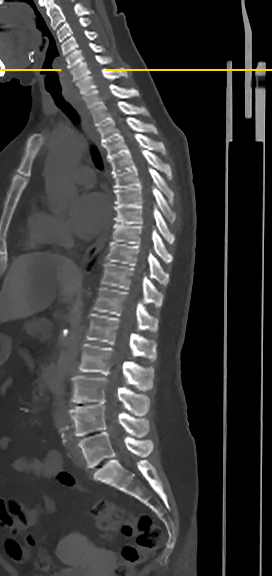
Sagittal CT along the spine; the yellow line, broken over the vertebra, marks the level of the next picture.
The line runs through the body of C6.
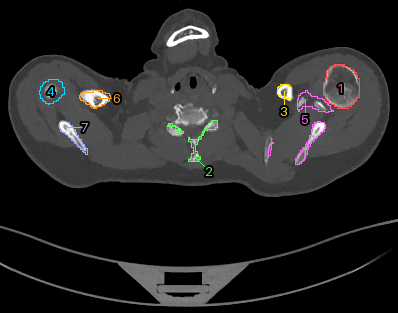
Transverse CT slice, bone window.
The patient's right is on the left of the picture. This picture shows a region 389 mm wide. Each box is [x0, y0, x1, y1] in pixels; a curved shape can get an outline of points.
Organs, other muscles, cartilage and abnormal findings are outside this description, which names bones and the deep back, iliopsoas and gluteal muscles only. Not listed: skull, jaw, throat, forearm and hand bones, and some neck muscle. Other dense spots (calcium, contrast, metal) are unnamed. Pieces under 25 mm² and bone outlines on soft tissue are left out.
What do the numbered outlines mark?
1: left humerus
2: C7 vertebra
3: left clavicle
4: right humerus
5: left scapula
6: right clavicle
7: right scapula
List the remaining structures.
C6 vertebra: [175, 105, 208, 126] and [167, 127, 180, 135]
Left deep back muscles (part): [201, 134, 229, 159]
Right deep back muscles (part): [158, 136, 186, 159]